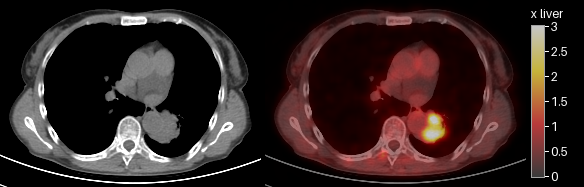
[18F]FDG PET/CT, axial view; left: CT; right: fused PET/CT.
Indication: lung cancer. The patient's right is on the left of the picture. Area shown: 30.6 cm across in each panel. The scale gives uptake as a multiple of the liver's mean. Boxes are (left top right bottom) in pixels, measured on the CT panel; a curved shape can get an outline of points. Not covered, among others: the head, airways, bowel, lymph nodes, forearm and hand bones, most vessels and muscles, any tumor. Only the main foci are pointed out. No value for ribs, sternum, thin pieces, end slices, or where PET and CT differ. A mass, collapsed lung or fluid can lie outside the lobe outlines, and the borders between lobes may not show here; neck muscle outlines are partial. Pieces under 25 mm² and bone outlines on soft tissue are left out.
The slice passes through the chest.
[{"structure": "left lower lobe", "location": "outline 180,116 198,125 203,132 204,130 202,135 183,154 166,156 155,153 146,142 145,136 165,145 174,142 184,132 and (158 101 172 111)", "uptake": "mean uptake 0.4 times the liver's"}, {"structure": "right lower lobe", "location": "(44 81 144 154)", "uptake": "mean uptake 0.2 times the liver's"}, {"structure": "right middle lobe", "location": "(44 46 124 92)", "uptake": "mean uptake 0.2 times the liver's"}, {"structure": "left upper lobe", "location": "(148 23 220 131)", "uptake": "mean uptake 0.2 times the liver's"}, {"structure": "right upper lobe", "location": "(57 24 153 64)", "uptake": "mean uptake 0.2 times the liver's"}, {"structure": "aorta", "location": "(128 51 152 76) and (143 115 158 138)", "uptake": "mean uptake 0.7 times the liver's"}, {"structure": "pulmonary artery", "location": "(152 50 172 77)", "uptake": "mean uptake 0.7 times the liver's"}, {"structure": "left deep back muscles", "location": "(131 156 159 171)", "uptake": "mean uptake 0.6 times the liver's"}, {"structure": "right deep back muscles", "location": "(103 155 122 168)"}, {"structure": "left scapula", "location": "(201 122 232 151)"}, {"structure": "right scapula", "location": "(25 117 51 148)"}, {"structure": "sternum", "location": "(121 16 146 25)"}, {"structure": "vertebrae (parts of two levels)", "location": "(107 117 147 157) and (122 154 132 164)", "uptake": "mean uptake 0.7 times the liver's"}, {"structure": "right ribs", "location": "(43 49 53 66) and (39 84 43 96) and (40 106 46 119) and (49 128 58 144) and outline 115,137 117,143 106,156 94,160 82,160 76,157 77,155 94,155 104,151 112,144"}, {"structure": "left ribs", "location": "(214 52 222 70) and (218 89 223 102) and (208 115 216 130) and (141 139 167 161) and (186 142 200 160)"}]
Focal uptake in the chest, left of the midline, next to the left lower lobe and the aorta, at (156 113 181 141): peak above 3 times the liver's mean, the top of the scale.